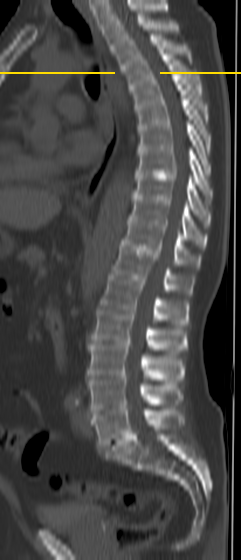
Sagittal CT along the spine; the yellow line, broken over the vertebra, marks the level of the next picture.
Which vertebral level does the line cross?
The slice is at T4.
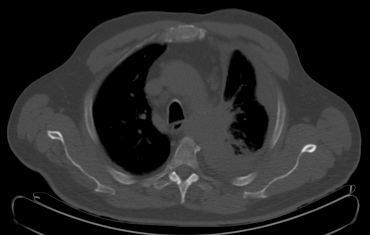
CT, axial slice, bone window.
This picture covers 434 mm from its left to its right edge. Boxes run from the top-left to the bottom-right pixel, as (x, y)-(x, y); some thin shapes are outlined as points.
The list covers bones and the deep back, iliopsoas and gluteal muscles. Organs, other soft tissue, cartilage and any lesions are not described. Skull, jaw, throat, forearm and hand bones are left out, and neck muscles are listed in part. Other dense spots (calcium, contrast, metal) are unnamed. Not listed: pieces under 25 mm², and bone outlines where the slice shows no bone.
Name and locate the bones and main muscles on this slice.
T4 vertebra at (172, 139)-(198, 167) and (171, 179)-(197, 201). Part of T5: (154, 181)-(170, 188) and (169, 172)-(180, 180) and (186, 174)-(197, 180) and (200, 184)-(210, 189). Left 3rd rib: (271, 96)-(284, 148). The left 4th rib is at (232, 173)-(255, 185). Right 3rd rib: (85, 97)-(96, 141). Right 4th rib: (110, 169)-(133, 183). Right 5th rib at (155, 164)-(171, 178). Sternum: (175, 25)-(198, 40). The left scapula is at outline (308, 143) (315, 145) (315, 149) (312, 152) (303, 152) (295, 168) (287, 175) (273, 181) (267, 187) (265, 196) (243, 195) (245, 191) (255, 192) (262, 189) (273, 179) (288, 172) (296, 163) (302, 147). The right scapula is at outline (54, 130) (61, 133) (69, 156) (89, 175) (100, 183) (111, 187) (114, 192) (95, 189) (96, 182) (70, 160) (63, 143) (48, 135) (48, 131). Left deep back muscles: (188, 185)-(216, 204). Right deep back muscles: (149, 184)-(178, 201).